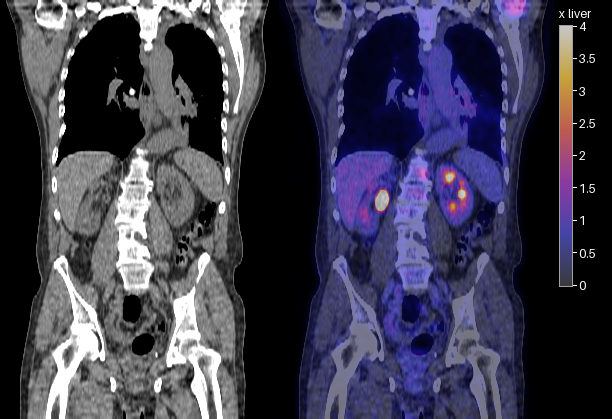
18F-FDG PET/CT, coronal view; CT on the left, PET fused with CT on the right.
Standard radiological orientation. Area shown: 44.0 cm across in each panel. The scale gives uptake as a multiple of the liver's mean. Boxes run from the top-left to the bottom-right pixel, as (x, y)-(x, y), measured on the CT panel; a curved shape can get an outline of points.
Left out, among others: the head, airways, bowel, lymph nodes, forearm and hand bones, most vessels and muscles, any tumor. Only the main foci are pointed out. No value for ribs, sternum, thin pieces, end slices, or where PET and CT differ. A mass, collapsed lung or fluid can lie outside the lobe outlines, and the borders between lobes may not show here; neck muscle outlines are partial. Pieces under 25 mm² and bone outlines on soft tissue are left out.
The plane lies in the middle of the trunk.
Outlined structures:
- Left kidney: (157, 166)-(194, 224); mean uptake 1.8 times the liver's
- Right kidney: (76, 178)-(99, 237) and (109, 175)-(115, 180); mean uptake 1.2 times the liver's
- Liver: (58, 150)-(112, 230); here 1.1 times the whole liver's mean
- Right lower lobe: (56, 84)-(142, 165) and outline (139, 63) (142, 69) (142, 77) (135, 96) (135, 88) (132, 87) (130, 78) (120, 77) (120, 75) (131, 72); mean uptake 0.3 times the liver's
- Right middle lobe: (65, 81)-(108, 90)
- Left upper lobe: (165, 25)-(222, 105); mean uptake 0.2 times the liver's
- Right upper lobe: (66, 13)-(139, 83); mean uptake 0.3 times the liver's
- Spleen: (173, 150)-(222, 202); mean uptake 0.7 times the liver's
- Aorta: (149, 47)-(175, 121) and (148, 128)-(178, 152); mean uptake 0.8 times the liver's
- Left iliac artery: (162, 285)-(167, 293)
- Left iliac vein: (149, 285)-(162, 302)
- Right iliac vein: (103, 281)-(115, 302)
- Pulmonary artery: (180, 84)-(187, 93)
- Left gluteus medius: (200, 263)-(232, 343); mean uptake 0.3 times the liver's
- Right gluteus medius: (36, 272)-(60, 340); mean uptake 0.3 times the liver's
- Left gluteus minimus: (195, 291)-(216, 346); mean uptake 0.3 times the liver's
- Right gluteus minimus: (55, 278)-(71, 337); mean uptake 0.3 times the liver's
- Left psoas: (149, 197)-(170, 265); mean uptake 0.3 times the liver's
- Left iliacus: (176, 263)-(196, 296); mean uptake 0.2 times the liver's
- Right iliopsoas: outline (111, 203) (113, 203) (115, 213) (113, 222) (115, 228) (115, 262) (107, 284) (102, 284) (98, 288) (95, 305) (89, 305) (73, 287) (71, 275) (79, 281) (80, 285) (94, 284) (91, 265) (92, 253); mean uptake 0.3 times the liver's
- Left ilium and acetabulum: outline (203, 253) (207, 253) (209, 262) (206, 263) (204, 271) (197, 281) (193, 300) (194, 318) (199, 340) (188, 340) (187, 343) (182, 344) (181, 349) (186, 356) (184, 362) (174, 362) (173, 365) (167, 365) (167, 353) (176, 330) (174, 300) (178, 300) (179, 297) (186, 297) (194, 287) (199, 274) (198, 263); mean uptake 0.3 times the liver's
- Left ischium: (154, 378)-(161, 393)
- Right ilium and acetabulum: outline (60, 256) (64, 256) (66, 260) (68, 277) (74, 290) (91, 306) (95, 313) (98, 330) (103, 341) (104, 359) (99, 359) (98, 355) (94, 359) (97, 350) (93, 341) (86, 334) (74, 334) (72, 330) (72, 322) (74, 321) (72, 300) (61, 272) (54, 268) (54, 263) (60, 259); mean uptake 0.4 times the liver's
- Right inferior pubic (ischiopubic) ramus and ischium: (110, 378)-(115, 390)
- Left clavicle: (189, 0)-(199, 12)
- Right clavicle: (88, 3)-(99, 12)
- Left femur: (179, 338)-(221, 418); mean uptake 0.2 times the liver's
- Right femur: (45, 328)-(97, 418); mean uptake 0.2 times the liver's
- Left humerus: (216, 0)-(246, 18); mean uptake 1.3 times the liver's
- Right humerus: (36, 0)-(66, 27); mean uptake 0.2 times the liver's
- Left scapula: outline (220, 16) (222, 19) (239, 19) (238, 30) (243, 59) (243, 77) (237, 112) (233, 112) (233, 109) (240, 90) (240, 78) (228, 34) (223, 27) and (203, 3)-(210, 12); mean uptake 0.3 times the liver's
- Right scapula: (75, 6)-(85, 18)
- Vertebrae (parts of 11 levels): (130, 0)-(136, 2) and (154, 0)-(158, 2) and (132, 0)-(172, 21) and (140, 19)-(156, 33) and (143, 34)-(153, 46) and (133, 159)-(147, 165) and (125, 166)-(147, 183) and (118, 184)-(150, 202) and (116, 203)-(147, 221) and (118, 225)-(145, 243) and (118, 244)-(149, 265) and (119, 266)-(152, 287); mean uptake 0.9 times the liver's
- Right ribs: (99, 6)-(130, 18) and (80, 31)-(86, 37) and (67, 50)-(73, 58) and (61, 69)-(66, 80) and (59, 91)-(63, 102) and (59, 106)-(63, 118) and (59, 125)-(64, 137) and (52, 150)-(57, 162) and (52, 178)-(55, 193) and (55, 209)-(58, 218)
- Left ribs: (170, 3)-(189, 18) and (207, 31)-(213, 37) and (219, 47)-(224, 55) and (222, 66)-(227, 74) and (222, 81)-(227, 93) and (223, 100)-(227, 112) and (222, 119)-(226, 130) and (222, 138)-(226, 152) and (226, 169)-(229, 180) and (219, 203)-(224, 212)
On PET there is increased uptake at (165, 172)-(176, 183), (170, 203)-(177, 212) and (178, 181)-(187, 205), in or next to the left kidney (brightest of these: peak above 4 times the liver's mean, the top of the scale). Increased uptake in or close to the right kidney lies at (96, 188)-(109, 212); peak above 4 times the liver's mean, the top of the scale.